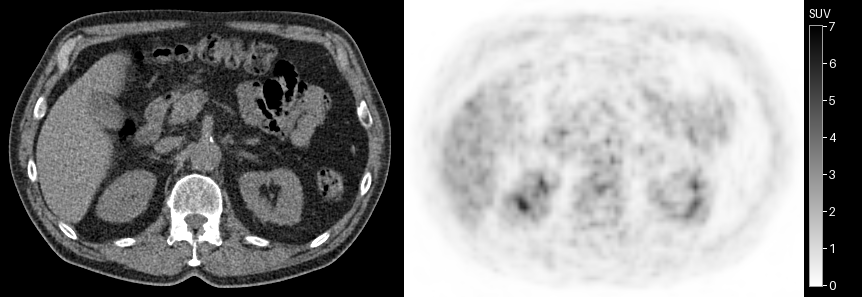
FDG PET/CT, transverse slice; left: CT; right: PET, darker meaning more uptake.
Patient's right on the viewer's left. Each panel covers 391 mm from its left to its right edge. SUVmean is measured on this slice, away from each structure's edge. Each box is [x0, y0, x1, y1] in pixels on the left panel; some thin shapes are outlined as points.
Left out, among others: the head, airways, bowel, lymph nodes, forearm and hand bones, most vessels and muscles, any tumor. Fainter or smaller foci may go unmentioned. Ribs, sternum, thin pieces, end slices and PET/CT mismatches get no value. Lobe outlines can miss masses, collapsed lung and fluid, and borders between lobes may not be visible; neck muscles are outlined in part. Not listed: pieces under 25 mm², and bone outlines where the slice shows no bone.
Abdomen.
| Structure | Location | Uptake |
|---|---|---|
| gallbladder | [89, 91, 122, 127] | SUVmean 1.6 |
| left kidney | [239, 168, 302, 224] | SUVmean 2.3 |
| right kidney | [95, 170, 156, 221] | SUVmean 2.8 |
| liver | [35, 53, 124, 223] | SUVmean 1.8 |
| pancreas | [169, 90, 205, 124] | SUVmean 1.1 |
| aorta | [191, 141, 221, 169] | SUVmean 1.8 |
| inferior vena cava | [154, 136, 178, 152] | SUVmean 1.4 |
| left deep back muscles | [205, 236, 282, 272] | SUVmean 0.7 |
| right deep back muscles | [114, 238, 187, 270] | SUVmean 0.8 |
| vertebrae (parts of two levels) | [167, 175, 222, 245] and [178, 232, 189, 240] and [201, 233, 211, 242] and [189, 250, 199, 265] | SUVmean 2.0 |
| right ribs | [34, 98, 42, 117] and [28, 159, 34, 180] and [59, 222, 74, 238] and [115, 239, 133, 246] | - |
| left ribs | [357, 101, 372, 124] and [362, 173, 370, 193] and [311, 231, 328, 246] and [248, 238, 268, 244] | - |
Increased uptake in or close to the left kidney lies at [289, 183, 293, 189]; peak SUV 4.9 in this picture. Increased uptake in or close to the right kidney lies at [112, 197, 124, 211] and [135, 179, 141, 191]; brightest of these: peak SUV 5.8 in this picture.